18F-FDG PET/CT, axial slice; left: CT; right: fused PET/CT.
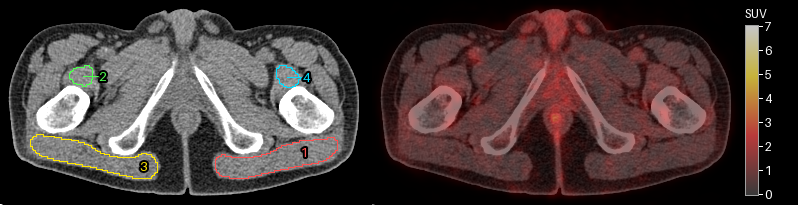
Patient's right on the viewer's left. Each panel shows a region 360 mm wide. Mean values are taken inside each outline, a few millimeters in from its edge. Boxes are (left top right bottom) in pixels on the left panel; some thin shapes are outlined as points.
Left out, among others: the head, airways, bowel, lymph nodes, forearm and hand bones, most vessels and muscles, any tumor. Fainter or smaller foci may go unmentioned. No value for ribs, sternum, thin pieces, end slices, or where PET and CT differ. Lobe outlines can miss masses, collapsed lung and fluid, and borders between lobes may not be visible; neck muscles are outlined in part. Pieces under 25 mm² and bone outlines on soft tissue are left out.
The slice passes through the pelvis.
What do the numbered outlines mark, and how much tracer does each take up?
1: left gluteus maximus, SUVmean 0.6
2: right iliopsoas, SUVmean 0.8
3: right gluteus maximus, SUVmean 0.7
4: left iliopsoas, SUVmean 1.0
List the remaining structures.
Left inferior pubic (ischiopubic) ramus and ischium: outline 193,65 208,77 215,95 235,123 250,133 260,134 261,144 257,150 235,152 226,143 224,128 199,83; SUVmean 0.8
Right inferior pubic (ischiopubic) ramus and ischium: outline 170,68 172,76 146,119 140,146 125,155 113,152 110,137 120,136 135,123 159,80; SUVmean 0.8
Left femur: (279 86 334 133); SUVmean 0.8
Right femur: (36 85 89 133); SUVmean 0.8